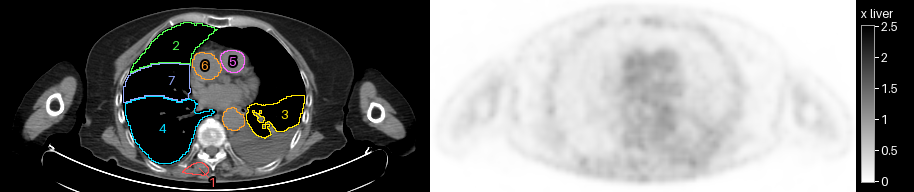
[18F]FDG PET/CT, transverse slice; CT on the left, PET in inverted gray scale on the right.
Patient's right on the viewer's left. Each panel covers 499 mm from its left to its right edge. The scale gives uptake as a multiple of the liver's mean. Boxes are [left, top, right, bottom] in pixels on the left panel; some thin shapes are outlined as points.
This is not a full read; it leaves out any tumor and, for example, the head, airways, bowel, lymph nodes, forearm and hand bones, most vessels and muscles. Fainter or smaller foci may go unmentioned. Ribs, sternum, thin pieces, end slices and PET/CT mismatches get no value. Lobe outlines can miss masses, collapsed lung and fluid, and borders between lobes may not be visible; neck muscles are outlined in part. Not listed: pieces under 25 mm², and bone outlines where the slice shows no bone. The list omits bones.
Chest.
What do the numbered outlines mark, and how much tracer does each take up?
1: right paraspinal muscles, about 0.6 x liver
2: upper lobe of the right lung, about 0.2 x liver
3: lower lobe of the left lung, about 0.4 x liver
4: lower lobe of the right lung, about 0.3 x liver
5: pulmonary artery, about 0.8 x liver
6: aorta, about 0.9 x liver
7: middle lobe of the right lung, about 0.3 x liver
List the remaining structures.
Upper lobe of the left lung: [212, 27, 304, 104]; about 0.2 x liver
Left atrium: [201, 84, 246, 107]; about 0.8 x liver
Left paraspinal muscles: [217, 162, 244, 174]